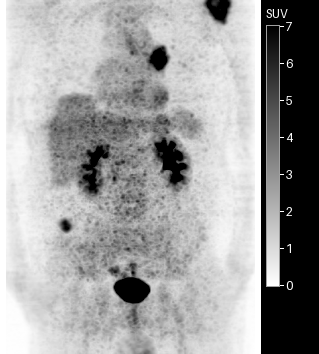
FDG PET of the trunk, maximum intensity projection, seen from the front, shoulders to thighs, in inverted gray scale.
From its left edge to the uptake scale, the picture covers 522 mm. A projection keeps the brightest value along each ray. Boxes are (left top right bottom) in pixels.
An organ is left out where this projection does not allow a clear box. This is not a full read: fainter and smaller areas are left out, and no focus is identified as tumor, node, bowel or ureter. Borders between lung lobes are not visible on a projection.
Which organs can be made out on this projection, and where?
| Structure | Location | Uptake |
|---|---|---|
| liver | (44 94 155 191) | projected value about SUV 3.5 |
| spleen | (151 103 203 140) | projected value about SUV 2.7 |
| left kidney | (144 126 195 195) | peak above SUV 7, the top of the scale |
| right kidney | (71 134 114 201) | peak above SUV 7, the top of the scale |
| urinary bladder | (111 272 150 306) | peak above SUV 7, the top of the scale |
Increased uptake in the left lung field, in or next to the left upper lobe covers (141 45 169 73) (peak above SUV 7, the top of the scale). Increased uptake over the left humerus covers (203 0 231 24) (peak above SUV 7, the top of the scale). A focus of increased uptake lies over the pancreas, at (111 174 116 184); peak SUV 6.9 in this picture. Focal uptake over the pancreas, at (114 159 125 165): peak SUV 6.1 in this picture. There is a focus of increased uptake in the chest, left of the midline (peak SUV 5.6 in this picture), at (124 34 140 56). There is a focus of increased uptake over the liver (peak SUV 4.9 in this picture), at (110 137 116 141).
Further increased uptake at (59 218 71 233), (129 304 138 325), (107 265 120 275) and (128 262 136 276) (highest among them: peak above SUV 7, the top of the scale) lies outside the named organs, though on this projection it may overlap them.